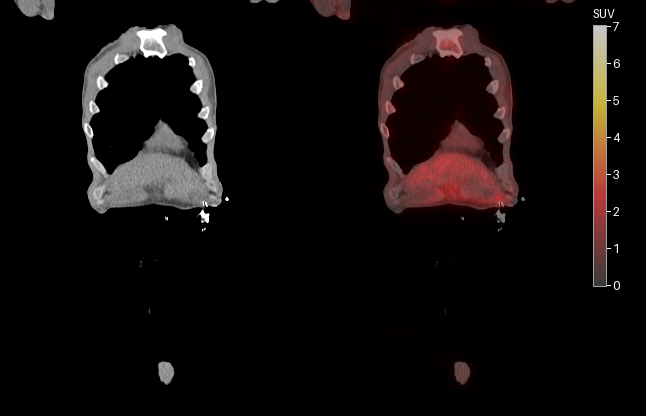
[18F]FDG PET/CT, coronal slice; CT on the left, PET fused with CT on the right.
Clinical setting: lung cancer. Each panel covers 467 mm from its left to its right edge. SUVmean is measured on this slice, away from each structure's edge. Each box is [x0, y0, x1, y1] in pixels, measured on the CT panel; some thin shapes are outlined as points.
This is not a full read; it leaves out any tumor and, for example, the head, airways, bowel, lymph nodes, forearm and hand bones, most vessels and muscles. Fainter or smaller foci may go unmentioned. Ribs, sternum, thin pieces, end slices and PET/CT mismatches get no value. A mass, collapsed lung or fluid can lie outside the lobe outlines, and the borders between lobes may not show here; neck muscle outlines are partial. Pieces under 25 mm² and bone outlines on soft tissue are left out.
The plane lies in the front part of the trunk.
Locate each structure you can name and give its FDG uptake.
[{"structure": "liver", "location": "[109, 154, 192, 192]", "uptake": "SUVmean 2.0"}, {"structure": "right lower lobe", "location": "[107, 165, 114, 171]"}, {"structure": "right middle lobe", "location": "[91, 103, 158, 166]", "uptake": "SUVmean 0.3"}, {"structure": "left upper lobe", "location": "[154, 54, 206, 164]", "uptake": "SUVmean 0.3"}, {"structure": "right upper lobe", "location": "[96, 56, 159, 113]", "uptake": "SUVmean 0.3"}, {"structure": "right ventricle", "location": "[149, 124, 181, 147]"}, {"structure": "sternum", "location": "[138, 30, 165, 57]"}, {"structure": "right ribs", "location": "[115, 54, 117, 63] and [97, 77, 106, 87] and [90, 103, 97, 111] and [85, 124, 92, 134]"}, {"structure": "left ribs", "location": "[189, 58, 193, 65] and [194, 81, 200, 93] and [201, 109, 208, 117] and [207, 129, 212, 136]"}]